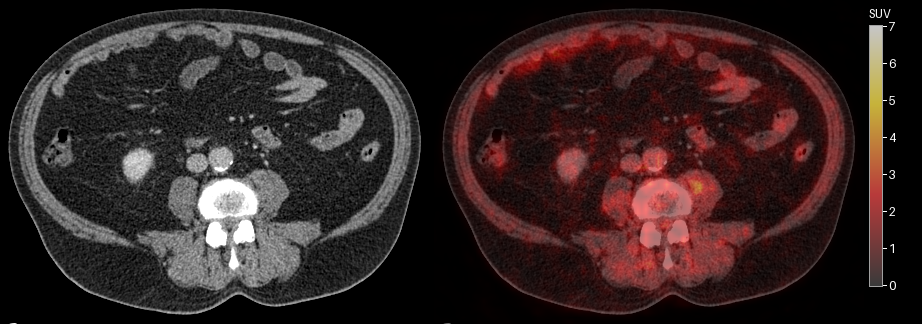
[18F]FDG PET/CT, axial view; left: CT; right: fused PET/CT.
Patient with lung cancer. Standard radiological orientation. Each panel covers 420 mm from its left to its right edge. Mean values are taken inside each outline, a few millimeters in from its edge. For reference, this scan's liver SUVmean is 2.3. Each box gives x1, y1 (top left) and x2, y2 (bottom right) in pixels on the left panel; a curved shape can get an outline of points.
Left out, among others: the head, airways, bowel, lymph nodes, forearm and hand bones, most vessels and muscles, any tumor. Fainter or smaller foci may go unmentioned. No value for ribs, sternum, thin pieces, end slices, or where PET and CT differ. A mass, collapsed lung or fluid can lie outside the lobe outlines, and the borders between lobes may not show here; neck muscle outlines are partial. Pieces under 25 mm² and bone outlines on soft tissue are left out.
The slice passes through the abdomen.
| Structure | Location | Uptake |
|---|---|---|
| right kidney | x1=122 y1=148 x2=152 y2=182 | - |
| aorta | x1=208 y1=146 x2=232 y2=170 | SUVmean 2.1, similar to the liver |
| inferior vena cava | x1=187 y1=154 x2=207 y2=171 | SUVmean 1.6, below the liver |
| left deep back muscles | x1=240 y1=231 x2=296 y2=282 | SUVmean 1.6 |
| right deep back muscles | x1=170 y1=241 x2=227 y2=287 | SUVmean 1.7 |
| left psoas | x1=251 y1=171 x2=286 y2=214 | SUVmean 2.2 |
| right psoas | x1=170 y1=177 x2=196 y2=220 | SUVmean 1.6 |
| vertebrae (parts of two levels) | x1=199 y1=180 x2=255 y2=216 and x1=239 y1=220 x2=253 y2=240 and x1=207 y1=221 x2=219 y2=245 and x1=213 y1=229 x2=226 y2=245 and x1=234 y1=229 x2=247 y2=242 and x1=230 y1=251 x2=236 y2=267 | SUVmean 1.4 |